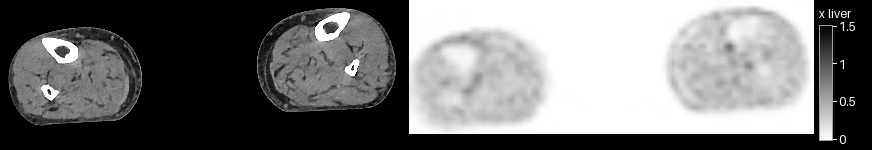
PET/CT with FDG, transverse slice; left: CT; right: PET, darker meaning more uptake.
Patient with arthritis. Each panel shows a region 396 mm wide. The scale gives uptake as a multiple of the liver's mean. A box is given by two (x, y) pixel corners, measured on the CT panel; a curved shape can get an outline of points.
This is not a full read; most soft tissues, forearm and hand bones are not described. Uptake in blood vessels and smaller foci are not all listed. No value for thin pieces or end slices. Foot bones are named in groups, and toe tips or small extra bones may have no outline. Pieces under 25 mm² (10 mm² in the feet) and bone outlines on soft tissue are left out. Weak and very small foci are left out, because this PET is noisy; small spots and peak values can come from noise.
Lower legs.
| Structure | Location | Uptake |
|---|---|---|
| left fibula | (345, 59)-(359, 75) | - |
| right fibula | (41, 84)-(58, 100) | - |
| left tibia | (314, 11)-(350, 41) | mean uptake 0.1 times the liver's |
| right tibia | (42, 36)-(78, 63) | mean uptake 0.3 times the liver's |